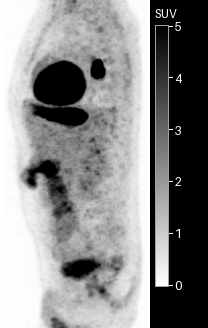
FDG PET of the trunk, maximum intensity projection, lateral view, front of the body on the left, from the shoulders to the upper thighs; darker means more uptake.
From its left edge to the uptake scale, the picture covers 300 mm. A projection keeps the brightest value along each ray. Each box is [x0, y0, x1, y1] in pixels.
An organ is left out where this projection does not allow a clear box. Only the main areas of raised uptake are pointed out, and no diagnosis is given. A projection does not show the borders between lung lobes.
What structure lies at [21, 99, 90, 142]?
Stomach with its contents, peak above the display maximum of SUV 5.
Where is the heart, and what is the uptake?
At [28, 51, 96, 108]; peak above the display maximum of SUV 5.
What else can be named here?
Kidney region: [71, 126, 109, 198]; SUV up to 4.4 here
Bladder: [59, 255, 101, 286]; peak above the display maximum of SUV 5
Focal uptake at the level of the chest, at [89, 55, 106, 81]: peak above the display maximum of SUV 5.
Further increased uptake at [63, 206, 71, 213] and [99, 288, 105, 294] (highest among them: SUV up to 4.9 here) lies outside the named organs, though on this projection it may overlap them. There is also increased uptake at [26, 159, 60, 186] and [49, 183, 66, 198] on this projection (highest among them: peak above the display maximum of SUV 5).